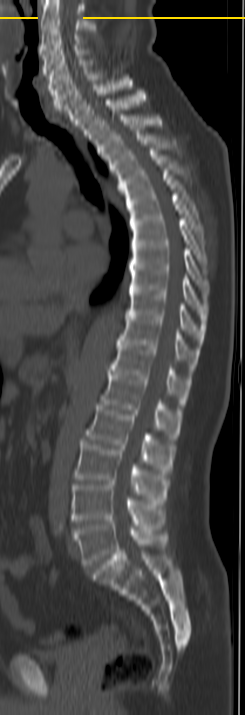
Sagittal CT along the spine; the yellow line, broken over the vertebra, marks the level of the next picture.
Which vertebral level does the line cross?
The slice is at C2.
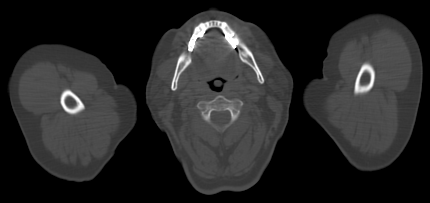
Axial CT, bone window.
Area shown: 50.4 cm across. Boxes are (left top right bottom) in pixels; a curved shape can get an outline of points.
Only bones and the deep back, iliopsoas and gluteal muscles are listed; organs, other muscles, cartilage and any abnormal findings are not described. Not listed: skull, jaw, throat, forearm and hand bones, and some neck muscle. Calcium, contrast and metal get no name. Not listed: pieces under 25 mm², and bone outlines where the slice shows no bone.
The C2 vertebra is at (197 96 242 123). Left humerus at (354 62 374 94). The right humerus is at (60 89 84 115).